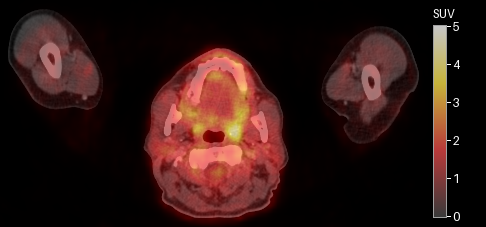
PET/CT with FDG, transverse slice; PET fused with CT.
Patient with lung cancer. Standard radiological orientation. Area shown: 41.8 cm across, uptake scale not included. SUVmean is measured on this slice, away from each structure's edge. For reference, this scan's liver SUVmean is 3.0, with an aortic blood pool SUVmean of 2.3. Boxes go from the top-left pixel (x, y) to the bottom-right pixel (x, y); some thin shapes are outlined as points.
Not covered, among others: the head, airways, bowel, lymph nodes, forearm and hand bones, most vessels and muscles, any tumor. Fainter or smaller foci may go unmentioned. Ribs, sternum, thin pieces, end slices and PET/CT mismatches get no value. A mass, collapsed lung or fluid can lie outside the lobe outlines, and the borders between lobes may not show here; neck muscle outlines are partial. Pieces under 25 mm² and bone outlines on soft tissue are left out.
Level of the upper cervical spine.
[{"structure": "left humerus", "location": "(362, 64) to (380, 99)", "uptake": "SUVmean about 0.8"}, {"structure": "right humerus", "location": "(40, 42) to (60, 78)", "uptake": "SUVmean about 0.9"}, {"structure": "cervical vertebrae (parts of two levels)", "location": "(199, 146) to (241, 165) and (190, 149) to (199, 167)", "uptake": "SUVmean about 1.9"}]
There is a focus of increased uptake at the level of the upper neck, left of the midline, in front of the spine (peak SUV 4.4 in this picture), at (231, 126) to (236, 135).